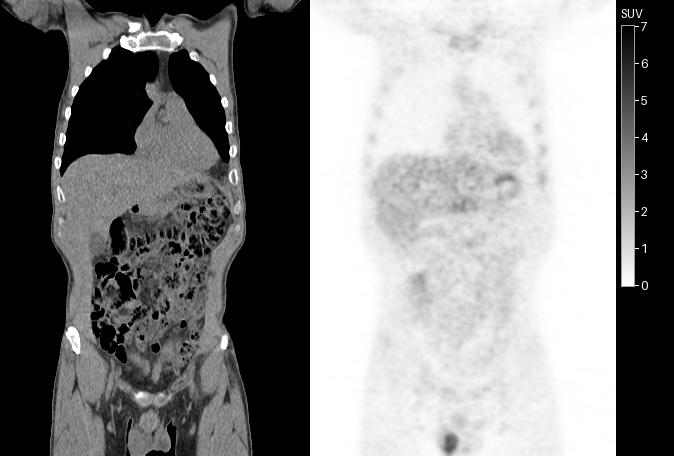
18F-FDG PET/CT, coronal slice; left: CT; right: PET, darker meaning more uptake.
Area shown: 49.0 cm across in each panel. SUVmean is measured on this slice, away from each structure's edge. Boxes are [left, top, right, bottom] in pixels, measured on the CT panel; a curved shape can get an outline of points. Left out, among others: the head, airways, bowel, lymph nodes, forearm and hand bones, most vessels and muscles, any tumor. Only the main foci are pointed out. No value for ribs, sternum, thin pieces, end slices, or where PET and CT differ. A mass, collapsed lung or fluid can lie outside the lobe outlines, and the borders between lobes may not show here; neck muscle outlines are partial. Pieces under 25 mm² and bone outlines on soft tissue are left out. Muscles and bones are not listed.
The plane lies in the front part of the trunk.
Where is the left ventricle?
At [190, 137, 212, 160].
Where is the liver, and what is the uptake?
At [61, 154, 201, 260]; SUVmean 1.7.
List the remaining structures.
Right atrium: [133, 109, 154, 151]; SUVmean 1.2
Right middle lobe: [68, 107, 143, 153]; SUVmean 0.3
Right upper lobe: [72, 47, 156, 112]; SUVmean 0.3
Gallbladder: [89, 231, 105, 254]; SUVmean 1.3
Pulmonary artery: [167, 92, 182, 102]
Right external iliac or femoral artery: [105, 372, 112, 399]
Myocardium: [179, 128, 217, 164]; SUVmean 1.6
Right ventricle: [146, 101, 199, 164]; SUVmean 1.0
Left lower lobe: [216, 137, 228, 160]
Stomach: outline 194,178 205,178 209,182 212,188 209,196 205,198 183,196 175,207 168,211 164,209 150,215 139,213 139,206 151,205 168,191 177,191 178,193 180,186; SUVmean 1.8
Left external iliac or femoral artery: [190, 379, 196, 395]
Aorta: [146, 84, 157, 102]
Left upper lobe: [169, 51, 226, 143]; SUVmean 0.3
Right lower lobe: [60, 126, 109, 174]; SUVmean 0.3
Left external iliac or femoral vein: [190, 388, 192, 393]
Pancreas: [150, 210, 166, 219]
There is a focus of increased uptake in the region below the hip bones, right of the midline (peak SUV 4.8 in this picture), at [135, 437, 143, 451].